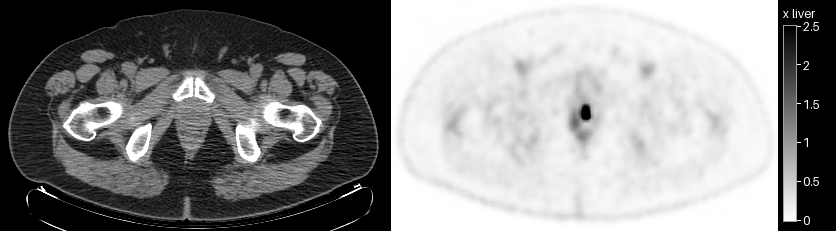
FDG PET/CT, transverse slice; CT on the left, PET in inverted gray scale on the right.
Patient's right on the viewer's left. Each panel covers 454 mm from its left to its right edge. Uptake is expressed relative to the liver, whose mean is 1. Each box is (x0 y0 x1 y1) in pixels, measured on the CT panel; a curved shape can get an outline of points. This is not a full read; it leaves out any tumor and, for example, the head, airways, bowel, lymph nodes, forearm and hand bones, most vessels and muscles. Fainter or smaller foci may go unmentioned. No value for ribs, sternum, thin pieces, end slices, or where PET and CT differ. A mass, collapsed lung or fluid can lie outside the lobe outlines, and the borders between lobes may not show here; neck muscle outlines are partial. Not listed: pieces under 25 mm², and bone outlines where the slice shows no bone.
The slice passes through the pelvis.
Right femoral artery at (124 64 130 69). Left gluteus maximus, (215 143 328 198), mean uptake 0.2 times the liver's. Right gluteus maximus (56 142 165 196): mean uptake 0.2 times the liver's. Left iliopsoas, (269 71 293 100), mean uptake 0.3 times the liver's. Right iliopsoas, (96 71 117 94), mean uptake 0.2 times the liver's. Left ischium, (236 123 259 162), mean uptake 0.5 times the liver's. Left pubic body, (195 77 213 103), mean uptake 0.5 times the liver's. Right ischium (126 124 150 161): mean uptake 0.5 times the liver's. The right pubic body is at (173 77 192 101), mean uptake 0.6 times the liver's. Left femur (263 101 320 141): mean uptake 0.2 times the liver's. Right femur, (64 101 122 140), mean uptake 0.3 times the liver's.
Further areas of uptake in the abdomen or pelvis: (190 105 199 119); peak above 2.5 times the liver's mean, the top of the scale.